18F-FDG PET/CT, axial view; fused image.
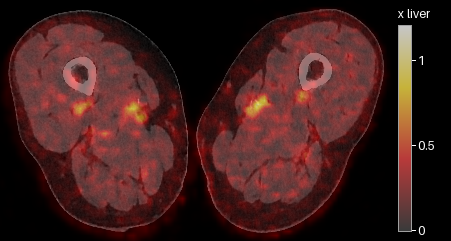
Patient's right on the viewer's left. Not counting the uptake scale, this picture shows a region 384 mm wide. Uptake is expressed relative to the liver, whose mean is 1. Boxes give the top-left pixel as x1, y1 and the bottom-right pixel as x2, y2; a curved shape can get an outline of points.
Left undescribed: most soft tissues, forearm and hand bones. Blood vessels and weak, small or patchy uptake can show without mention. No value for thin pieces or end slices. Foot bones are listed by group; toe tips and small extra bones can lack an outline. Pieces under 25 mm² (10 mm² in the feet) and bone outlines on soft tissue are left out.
The slice passes through the thighs.
The left femur is at x1=299 y1=51 x2=332 y2=89, mean uptake 0.2 times the liver's. The right femur is at x1=63 y1=55 x2=97 y2=95, mean uptake 0.2 times the liver's.